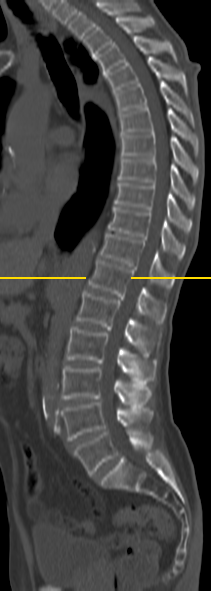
Sagittal CT along the spine; the yellow line, broken over the vertebra, marks the level of the next picture.
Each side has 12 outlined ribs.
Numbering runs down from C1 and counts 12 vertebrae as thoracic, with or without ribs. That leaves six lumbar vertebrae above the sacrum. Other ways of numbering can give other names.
The line crosses the L1 vertebral body.
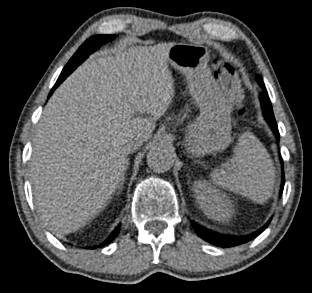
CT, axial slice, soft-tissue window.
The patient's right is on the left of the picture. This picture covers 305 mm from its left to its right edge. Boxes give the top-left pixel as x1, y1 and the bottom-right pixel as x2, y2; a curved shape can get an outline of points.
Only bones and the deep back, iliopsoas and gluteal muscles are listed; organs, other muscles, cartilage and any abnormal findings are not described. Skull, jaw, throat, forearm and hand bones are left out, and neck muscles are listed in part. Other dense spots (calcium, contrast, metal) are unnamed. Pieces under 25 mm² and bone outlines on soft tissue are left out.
Part of T12: x1=146 y1=235 x2=168 y2=262. L1 vertebra at x1=133 y1=177 x2=179 y2=243. Left 7th rib: x1=263 y1=78 x2=275 y2=102. Left 8th rib: x1=279 y1=121 x2=284 y2=134. The left 9th rib is at x1=282 y1=146 x2=289 y2=159. Left 10th rib at x1=283 y1=181 x2=290 y2=203. Left 11th rib: x1=251 y1=229 x2=269 y2=246. The left 12th rib is at x1=202 y1=246 x2=222 y2=254. Right 7th rib: x1=49 y1=67 x2=61 y2=86. Right 8th rib: x1=32 y1=107 x2=41 y2=122. Right 9th rib: x1=23 y1=143 x2=30 y2=160. Right 10th rib at x1=25 y1=181 x2=31 y2=208. Right 11th rib: x1=46 y1=232 x2=64 y2=249. Right 12th rib: x1=102 y1=244 x2=116 y2=253. Left deep back muscles at x1=163 y1=240 x2=224 y2=268. Right deep back muscles at x1=86 y1=243 x2=150 y2=271.